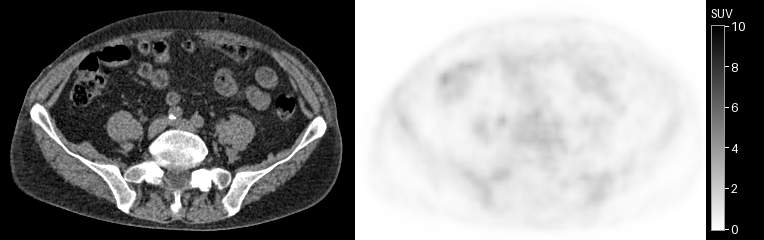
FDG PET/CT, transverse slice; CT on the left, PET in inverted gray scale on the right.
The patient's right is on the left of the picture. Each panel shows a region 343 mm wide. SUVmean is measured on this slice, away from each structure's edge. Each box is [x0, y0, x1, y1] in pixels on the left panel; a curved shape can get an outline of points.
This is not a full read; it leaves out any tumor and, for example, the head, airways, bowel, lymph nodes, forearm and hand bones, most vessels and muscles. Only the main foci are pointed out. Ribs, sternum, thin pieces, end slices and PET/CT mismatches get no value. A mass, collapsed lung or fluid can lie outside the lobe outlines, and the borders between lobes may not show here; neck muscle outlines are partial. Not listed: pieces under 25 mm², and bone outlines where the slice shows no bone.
Pelvis.
The left common iliac artery is at [191, 114, 204, 127]. Right common iliac artery at [168, 107, 182, 119]. The left iliac vein is at [171, 119, 197, 132]. The right common iliac vein is at [148, 117, 167, 135], SUVmean about 1.5. The left deep back muscles are at [185, 194, 221, 221], SUVmean about 0.8. Right deep back muscles [135, 187, 170, 220]: SUVmean about 0.8. The left gluteus medius is at outline 311,142 316,142 316,150 298,172 261,200 246,201 257,182, SUVmean about 0.7. Right gluteus medius outline 34,128 39,128 63,153 99,177 110,190 110,198 101,198 61,175 41,153: SUVmean about 0.6. Left psoas, [215, 116, 251, 150], SUVmean about 1.0. Left iliacus at [246, 154, 279, 169]. The right psoas is at [108, 113, 141, 143], SUVmean about 1.4. Right iliacus: [71, 144, 110, 161]. Left ilium, outline 317,116 324,119 324,133 254,181 239,209 228,215 222,201 237,173 264,170 287,156 300,143, SUVmean about 1.4. Right ilium outline 35,104 44,107 54,132 72,150 92,162 117,168 127,186 134,191 128,212 117,206 114,193 99,173 66,152 32,118 31,108: SUVmean about 1.4. Sacrum, [125, 157, 181, 183] and [194, 168, 230, 189], SUVmean about 1.5. The vertebra is at [149, 130, 207, 161] and [151, 179, 159, 184] and [192, 181, 204, 190] and [175, 193, 179, 203], SUVmean about 2.1.